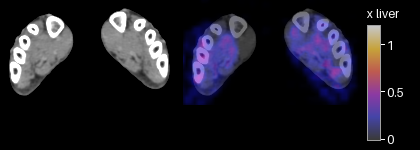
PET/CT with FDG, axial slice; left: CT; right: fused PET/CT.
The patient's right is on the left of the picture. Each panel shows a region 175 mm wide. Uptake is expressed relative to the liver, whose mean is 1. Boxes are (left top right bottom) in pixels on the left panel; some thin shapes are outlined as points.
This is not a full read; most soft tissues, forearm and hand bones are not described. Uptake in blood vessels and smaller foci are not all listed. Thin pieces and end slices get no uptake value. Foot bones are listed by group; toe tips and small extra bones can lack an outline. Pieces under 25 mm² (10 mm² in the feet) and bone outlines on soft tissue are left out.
Ankle or foot level.
On this slice:
Left metatarsal bones: (145 29 167 77) and (110 12 126 32) and (134 19 144 30); mean uptake 0.1 times the liver's
Right metatarsal bones: (10 35 30 82) and (46 16 63 38) and (28 24 38 34); mean uptake 0.2 times the liver's